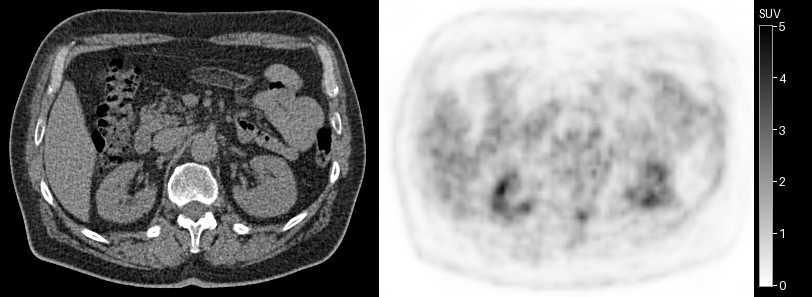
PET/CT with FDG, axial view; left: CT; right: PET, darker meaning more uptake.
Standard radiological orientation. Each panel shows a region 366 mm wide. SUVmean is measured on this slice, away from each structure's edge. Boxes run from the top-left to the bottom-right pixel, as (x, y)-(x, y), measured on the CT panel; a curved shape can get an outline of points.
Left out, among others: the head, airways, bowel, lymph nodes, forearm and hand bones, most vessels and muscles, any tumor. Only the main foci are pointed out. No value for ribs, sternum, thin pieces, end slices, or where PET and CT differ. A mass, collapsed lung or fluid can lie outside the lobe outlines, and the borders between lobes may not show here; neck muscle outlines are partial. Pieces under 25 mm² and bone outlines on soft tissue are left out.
Abdominal level.
Anatomy and uptake:
Left adrenal gland: (229, 147)-(242, 155)
Left kidney: (232, 156)-(296, 216); SUVmean 2.3
Right kidney: (95, 162)-(156, 223); SUVmean 2.0
Liver: (45, 80)-(94, 221); SUVmean 1.7
Pancreas: (148, 102)-(179, 130); SUVmean 1.6
Aorta: (191, 133)-(217, 161); SUVmean 1.7
Inferior vena cava: (152, 128)-(181, 152); SUVmean 1.2
Left deep back muscles: (202, 225)-(267, 263); SUVmean 0.6
Right deep back muscles: (122, 230)-(187, 264); SUVmean 0.8
Vertebrae (parts of two levels): (169, 164)-(217, 204) and (206, 212)-(215, 227) and (178, 215)-(182, 224) and (181, 218)-(211, 252); SUVmean 1.4
Right ribs: (35, 119)-(44, 142) and (41, 180)-(51, 202) and (146, 226)-(160, 236) and (81, 228)-(107, 241)
Left ribs: (332, 113)-(341, 132) and (331, 162)-(338, 181) and (283, 211)-(307, 229) and (234, 224)-(250, 233)
On PET there is increased uptake at (119, 184)-(125, 193), in or next to the right kidney (peak SUV 4.8 in this picture).